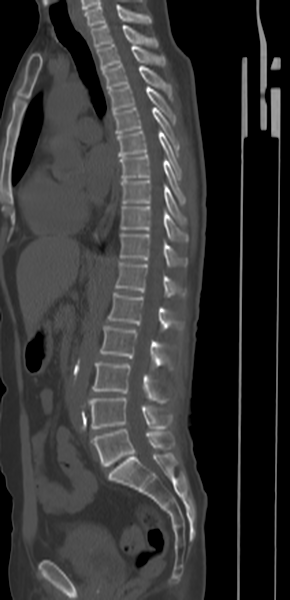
Sagittal CT following the curve of the spine, bone window.
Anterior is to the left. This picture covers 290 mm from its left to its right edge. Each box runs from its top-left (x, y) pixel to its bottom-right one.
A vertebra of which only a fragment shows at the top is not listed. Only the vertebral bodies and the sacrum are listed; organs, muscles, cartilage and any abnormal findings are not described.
The T1 vertebra is at (87, 7) to (104, 25). The T2 vertebra is at (92, 26) to (111, 45). T3 at (99, 47) to (119, 65). T4 at (104, 68) to (126, 86). The T5 vertebra is at (110, 87) to (133, 109). T6: (115, 110) to (140, 132). The T7 vertebra is at (119, 134) to (146, 154). The T8 vertebra is at (122, 157) to (149, 177). T9 at (123, 180) to (149, 203). The T10 vertebra is at (120, 206) to (149, 229). T11: (120, 234) to (149, 258). T12: (118, 265) to (147, 290). L1 at (109, 295) to (141, 322). L2: (103, 328) to (136, 355). L3: (93, 363) to (129, 390). L4: (92, 398) to (125, 428). L5 at (93, 430) to (133, 465). The sacrum and coccyx are at (108, 452) to (195, 583).